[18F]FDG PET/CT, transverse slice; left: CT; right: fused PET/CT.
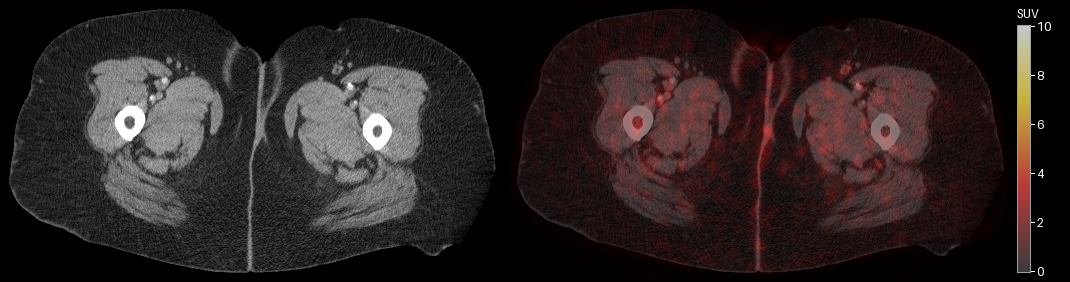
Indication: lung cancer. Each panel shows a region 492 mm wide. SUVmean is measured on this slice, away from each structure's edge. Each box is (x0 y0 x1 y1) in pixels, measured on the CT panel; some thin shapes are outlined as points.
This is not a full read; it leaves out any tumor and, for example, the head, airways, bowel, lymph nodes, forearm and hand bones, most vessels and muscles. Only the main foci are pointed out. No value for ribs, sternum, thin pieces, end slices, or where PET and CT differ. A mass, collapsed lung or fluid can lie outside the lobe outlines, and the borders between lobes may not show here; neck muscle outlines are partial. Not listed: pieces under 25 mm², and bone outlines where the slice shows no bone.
Upper thighs.
Outlined structures:
Left gluteus maximus: (331 169 410 225); mean SUV 0.8
Right gluteus maximus: (109 160 179 220); mean SUV 0.7
Left femur: (363 113 391 149); mean SUV 0.9
Right femur: (115 105 144 139); mean SUV 1.5